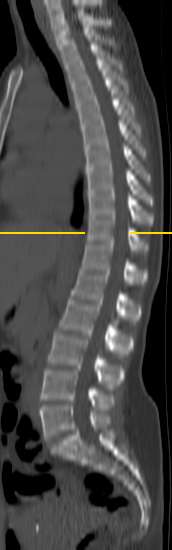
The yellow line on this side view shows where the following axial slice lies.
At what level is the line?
Level: T11.
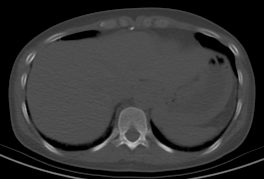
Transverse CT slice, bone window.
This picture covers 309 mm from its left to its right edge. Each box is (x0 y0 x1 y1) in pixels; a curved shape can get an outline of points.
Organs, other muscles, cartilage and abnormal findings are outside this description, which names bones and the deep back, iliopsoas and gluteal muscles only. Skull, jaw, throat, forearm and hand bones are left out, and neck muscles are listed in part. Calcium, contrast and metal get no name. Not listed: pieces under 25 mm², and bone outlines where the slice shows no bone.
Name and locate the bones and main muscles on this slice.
[{"structure": "T11 vertebra", "location": "(112 107 148 149)"}, {"structure": "left 6th rib", "location": "(200 29 219 38)"}, {"structure": "left 7th rib", "location": "(229 44 238 56)"}, {"structure": "left 8th rib", "location": "(238 70 242 84)"}, {"structure": "left 9th rib", "location": "(235 100 241 118)"}, {"structure": "left 10th rib", "location": "(203 139 221 153)"}, {"structure": "left 11th rib", "location": "(156 141 173 152) and (147 130 151 136)"}, {"structure": "right 6th rib", "location": "(45 33 63 42)"}, {"structure": "right 7th rib", "location": "(26 52 34 64)"}, {"structure": "right 8th rib", "location": "(21 74 26 87)"}, {"structure": "right 9th rib", "location": "(22 102 28 122)"}, {"structure": "right 10th rib", "location": "(42 140 59 154)"}, {"structure": "right 11th rib", "location": "(92 129 117 151)"}, {"structure": "left deep back muscles", "location": "(135 147 176 163)"}, {"structure": "right deep back muscles", "location": "(94 147 128 160)"}]